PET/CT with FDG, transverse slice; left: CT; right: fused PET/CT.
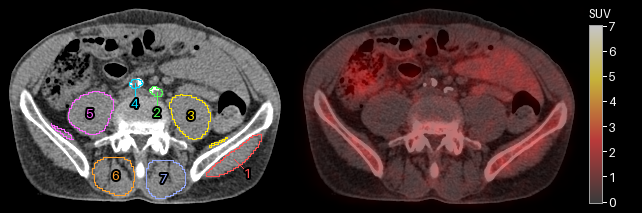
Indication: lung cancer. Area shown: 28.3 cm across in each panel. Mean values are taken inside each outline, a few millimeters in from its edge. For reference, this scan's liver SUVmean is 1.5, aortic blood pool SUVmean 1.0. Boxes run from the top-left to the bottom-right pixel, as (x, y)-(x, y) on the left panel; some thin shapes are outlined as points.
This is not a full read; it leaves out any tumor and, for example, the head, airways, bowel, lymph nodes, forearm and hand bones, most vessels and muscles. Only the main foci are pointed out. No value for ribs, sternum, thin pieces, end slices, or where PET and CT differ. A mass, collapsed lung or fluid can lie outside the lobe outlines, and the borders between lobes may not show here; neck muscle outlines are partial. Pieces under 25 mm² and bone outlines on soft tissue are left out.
Level of the iliac crests.
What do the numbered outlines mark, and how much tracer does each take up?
1: left gluteus medius, SUVmean 1.1
2: left common iliac artery
3: left psoas and iliacus, SUVmean 0.6
4: right common iliac artery
5: right psoas and iliacus, SUVmean 0.5
6: right deep back muscles, SUVmean 0.5
7: left deep back muscles, SUVmean 0.5
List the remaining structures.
Left common iliac vein: (132, 89)-(147, 94)
Right common iliac vein: (120, 88)-(131, 98)
Right gluteus medius: outline (28, 123) (36, 126) (64, 152) (70, 160) (71, 170) (66, 170) (49, 158) (32, 139); SUVmean 0.5
Left ilium: outline (268, 100) (273, 108) (270, 124) (223, 154) (196, 181) (192, 181) (191, 168) (195, 160) (238, 134); SUVmean 1.7
Right ilium: outline (23, 89) (30, 94) (42, 119) (84, 155) (88, 165) (87, 178) (80, 174) (68, 155) (23, 113) (20, 107); SUVmean 1.5
Vertebrae (parts of two levels): (94, 119)-(187, 153) and (123, 145)-(128, 150) and (137, 165)-(144, 176); SUVmean 1.5